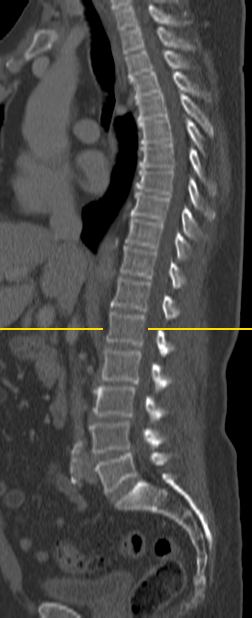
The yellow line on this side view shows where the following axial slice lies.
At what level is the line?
The slice is at L1.
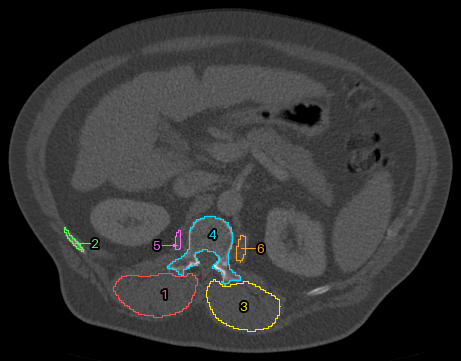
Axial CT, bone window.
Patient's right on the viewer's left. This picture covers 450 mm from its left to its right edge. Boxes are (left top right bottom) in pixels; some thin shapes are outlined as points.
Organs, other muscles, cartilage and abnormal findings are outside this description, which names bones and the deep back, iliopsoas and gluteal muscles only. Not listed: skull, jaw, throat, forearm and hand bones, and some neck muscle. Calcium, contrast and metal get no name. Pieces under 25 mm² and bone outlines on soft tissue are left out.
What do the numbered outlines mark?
1: right paraspinal muscles
2: right rib 11
3: left paraspinal muscles
4: L1
5: right psoas muscle
6: left psoas muscle
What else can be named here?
Left rib 10: (388 230 395 239)
Left rib 11: (309 286 329 294)